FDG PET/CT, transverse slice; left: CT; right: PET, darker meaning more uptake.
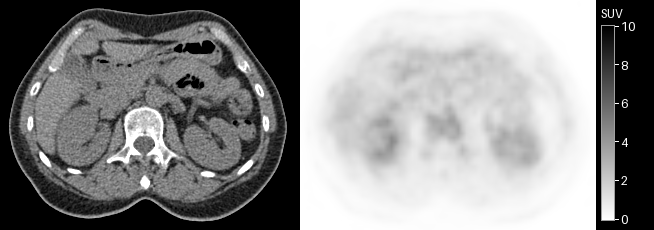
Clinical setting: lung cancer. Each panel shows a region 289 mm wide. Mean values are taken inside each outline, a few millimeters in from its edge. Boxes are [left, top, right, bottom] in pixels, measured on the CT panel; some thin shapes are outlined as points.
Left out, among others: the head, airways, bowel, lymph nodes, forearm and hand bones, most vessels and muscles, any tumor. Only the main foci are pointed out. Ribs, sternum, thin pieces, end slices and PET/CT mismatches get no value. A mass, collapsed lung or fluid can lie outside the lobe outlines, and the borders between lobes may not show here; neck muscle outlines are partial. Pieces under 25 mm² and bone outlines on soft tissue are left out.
The slice passes through the abdomen.
Gallbladder [61, 53, 91, 86]: SUVmean 1.4. Left kidney, [183, 117, 241, 169], SUVmean 2.7. The right kidney is at [57, 106, 108, 165], SUVmean 2.9. Liver [35, 70, 84, 152] and [102, 41, 154, 62] and [71, 37, 97, 54]: SUVmean 1.9. Pancreas, [106, 64, 156, 94], SUVmean 1.9. Stomach [140, 38, 219, 62] and outline 100,57 128,61 129,63 134,61 137,65 128,65 118,72 116,76 112,76 117,67 111,63 103,63 95,69 95,61: SUVmean 1.4. Aorta, [145, 86, 165, 105], SUVmean 1.6. Inferior vena cava at [115, 90, 134, 102]. The left deep back muscles are at [152, 161, 210, 199], SUVmean 0.8. The right deep back muscles are at [75, 164, 139, 196], SUVmean 0.7. Left psoas at [166, 120, 179, 146]. The right psoas is at [111, 123, 121, 148]. Vertebrae (parts of two levels) [108, 107, 179, 166] and [142, 177, 148, 186]: SUVmean 2.9. Right ribs: [31, 83, 39, 94] and [28, 117, 31, 129] and [40, 152, 50, 165] and [68, 169, 79, 173]. Left ribs at [240, 61, 248, 71] and [255, 84, 262, 96] and [263, 117, 268, 129] and [239, 160, 253, 173] and [202, 172, 214, 176].
Increased uptake in or close to the right kidney lies at [88, 135, 95, 149]; peak SUV 4.6 in this picture.